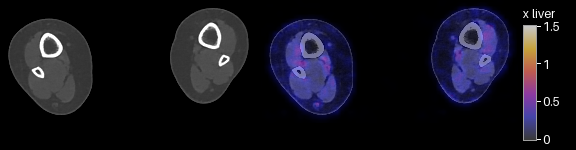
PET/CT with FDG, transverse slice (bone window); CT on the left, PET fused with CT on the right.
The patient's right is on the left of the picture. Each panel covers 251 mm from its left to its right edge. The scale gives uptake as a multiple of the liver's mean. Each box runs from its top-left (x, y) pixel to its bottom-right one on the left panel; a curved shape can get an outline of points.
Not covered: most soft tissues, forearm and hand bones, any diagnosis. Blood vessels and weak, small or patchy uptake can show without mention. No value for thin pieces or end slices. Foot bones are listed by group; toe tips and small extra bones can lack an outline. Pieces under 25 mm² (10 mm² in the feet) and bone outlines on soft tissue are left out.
The slice passes through the lower legs.
| Structure | Location | Uptake |
|---|---|---|
| left fibula | (218, 54) to (230, 66) | - |
| right fibula | (31, 65) to (44, 78) | - |
| left tibia | (198, 22) to (222, 49) | mean uptake 0.1 times the liver's |
| right tibia | (39, 31) to (62, 58) | mean uptake 0.1 times the liver's |